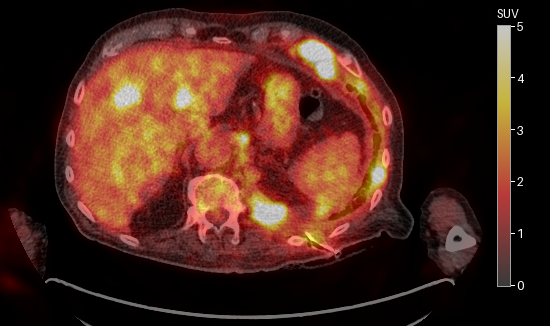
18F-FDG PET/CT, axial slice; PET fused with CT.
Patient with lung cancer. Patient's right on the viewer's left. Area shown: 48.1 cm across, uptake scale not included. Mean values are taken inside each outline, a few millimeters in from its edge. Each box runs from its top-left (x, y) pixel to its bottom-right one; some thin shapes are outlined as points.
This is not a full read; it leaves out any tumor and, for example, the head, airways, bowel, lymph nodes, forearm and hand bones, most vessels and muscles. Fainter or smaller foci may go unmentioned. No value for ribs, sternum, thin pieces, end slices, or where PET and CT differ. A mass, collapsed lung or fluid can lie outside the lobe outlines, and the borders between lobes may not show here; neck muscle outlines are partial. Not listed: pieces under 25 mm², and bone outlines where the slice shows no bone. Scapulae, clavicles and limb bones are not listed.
The slice passes through the abdomen.
On this slice:
Right adrenal gland: (175, 152) to (178, 165)
Liver: (73, 42) to (254, 231); SUVmean about 2.5 outside the foci
Spleen: (289, 132) to (360, 205); SUVmean about 2.4
Stomach: (256, 75) to (300, 148); SUVmean about 2.7; in or next to it: peak SUV 4.1 in this picture
Aorta: (195, 135) to (231, 166); SUVmean about 2.1
Inferior vena cava: (173, 130) to (186, 142)
Left deep back muscles: (226, 230) to (278, 255); SUVmean about 1.0
Right deep back muscles: (161, 232) to (215, 257); SUVmean about 0.7
Vertebra: (189, 175) to (240, 243); SUVmean about 2.6
Right ribs: (104, 39) to (115, 54) and (75, 81) to (83, 102) and (67, 130) to (74, 145) and (66, 166) to (72, 180) and (78, 201) to (94, 220) and (186, 212) to (195, 226) and (119, 235) to (137, 245)
Left ribs: (339, 54) to (360, 75) and (383, 106) to (391, 125) and (383, 149) to (388, 166) and (370, 190) to (380, 208) and (330, 223) to (348, 235) and (289, 236) to (303, 245)
Focal uptake in the liver, at (114, 84) to (139, 107): peak over SUV 5, where the scale ends. A focus of increased uptake lies in the liver, at (176, 87) to (192, 107); peak over SUV 5, where the scale ends.
There is also increased uptake at (299, 41) to (334, 78), (254, 199) to (285, 225) and (358, 83) to (363, 89) (highest among them: peak over SUV 5, where the scale ends), outside the named organs. Uptake is also increased at (372, 165) to (384, 184) and (240, 135) to (244, 144) (highest among them: peak over SUV 5, where the scale ends).